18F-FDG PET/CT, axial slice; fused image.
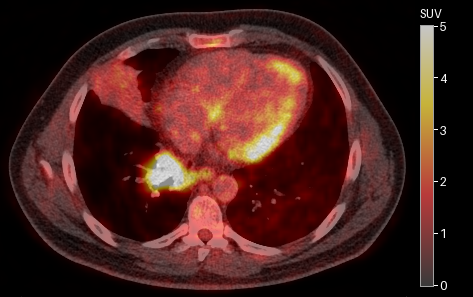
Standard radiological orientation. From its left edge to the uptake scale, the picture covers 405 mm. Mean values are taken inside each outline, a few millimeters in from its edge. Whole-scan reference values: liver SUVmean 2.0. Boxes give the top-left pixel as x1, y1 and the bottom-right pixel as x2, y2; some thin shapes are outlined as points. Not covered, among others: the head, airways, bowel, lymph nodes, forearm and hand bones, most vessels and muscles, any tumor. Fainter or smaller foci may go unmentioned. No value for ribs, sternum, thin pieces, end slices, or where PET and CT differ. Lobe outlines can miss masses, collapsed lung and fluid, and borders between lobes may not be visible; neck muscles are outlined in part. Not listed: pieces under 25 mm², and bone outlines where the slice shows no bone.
Thoracic level.
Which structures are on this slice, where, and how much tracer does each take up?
The lower lobe of the left lung is at x1=227 y1=131 x2=348 y2=245, mean SUV 0.8, below the liver. The lower lobe of the right lung is at x1=75 y1=105 x2=186 y2=239, mean SUV 0.4, well below the liver. Middle lobe of the right lung at x1=127 y1=50 x2=177 y2=100 and x1=81 y1=91 x2=99 y2=109. Upper lobe of the left lung x1=287 y1=64 x2=346 y2=144: mean SUV 0.7, well below the liver. Heart muscle outline 278,57 297,61 305,70 308,77 305,107 285,140 269,152 247,158 239,153 238,148 268,139 292,112 299,95 298,71 292,66 276,66 269,70 248,98 228,114 221,130 218,110 252,71: mean SUV 2.5, above the liver. The left atrium is at x1=221 y1=134 x2=237 y2=150. Right atrium, x1=161 y1=82 x2=214 y2=149, mean SUV 1.5, below the liver. Left ventricle x1=222 y1=67 x2=298 y2=147: mean SUV 2.2, similar to the liver. The right ventricle is at x1=181 y1=50 x2=277 y2=112, mean SUV 1.4, below the liver. Aorta x1=212 y1=174 x2=237 y2=201: mean SUV 1.7, similar to the liver. IVC at x1=178 y1=141 x2=201 y2=152. Left paraspinal muscles x1=207 y1=250 x2=257 y2=273: mean SUV 0.8. The right paraspinal muscles are at x1=152 y1=248 x2=197 y2=270, mean SUV 0.8. Right scapula at x1=41 y1=161 x2=51 y2=176. The sternum is at x1=191 y1=34 x2=230 y2=47. Vertebrae (parts of two levels), x1=184 y1=196 x2=226 y2=247 and x1=179 y1=245 x2=186 y2=250 and x1=199 y1=248 x2=208 y2=260, mean SUV 1.7. Right ribs at x1=70 y1=87 x2=86 y2=121 and x1=62 y1=154 x2=75 y2=192 and outline 84,214 88,214 90,218 95,219 102,227 106,228 111,234 112,241 117,246 113,246 99,237 85,220 and outline 184,224 187,225 186,233 168,244 158,247 143,245 171,234. The left ribs are at outline 319,59 326,62 337,74 348,93 351,109 346,109 344,106 343,97 and x1=347 y1=142 x2=360 y2=180 and outline 338,205 343,205 343,209 335,223 322,237 312,241 319,225 and outline 225,226 247,241 274,248 278,252 262,254 242,249 233,238 224,234.
Increased uptake in the lower chest or upper abdomen, right of the midline covers x1=144 y1=152 x2=209 y2=192 (peak above the display maximum of SUV 5).